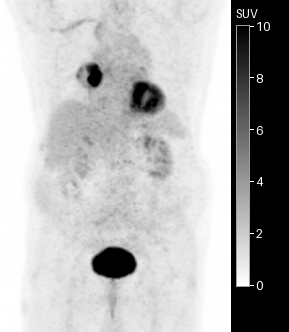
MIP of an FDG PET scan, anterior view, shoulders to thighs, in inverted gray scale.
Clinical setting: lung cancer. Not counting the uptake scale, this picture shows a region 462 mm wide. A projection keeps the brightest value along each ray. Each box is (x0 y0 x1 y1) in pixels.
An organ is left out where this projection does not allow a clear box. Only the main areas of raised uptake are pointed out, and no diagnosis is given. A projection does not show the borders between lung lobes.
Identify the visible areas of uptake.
[{"structure": "heart", "location": "(87 60 167 117)", "uptake": "peak above SUV 10, the top of the scale"}, {"structure": "liver", "location": "(43 100 150 172)", "uptake": "projected value about SUV 2.7"}, {"structure": "spleen", "location": "(144 101 187 141)", "uptake": "projected value about SUV 2.1"}, {"structure": "left kidney", "location": "(138 130 174 184)", "uptake": "peak SUV 5.9 in this picture"}, {"structure": "right kidney", "location": "(70 132 97 181)", "uptake": "peak SUV 4.8 in this picture"}, {"structure": "urinary bladder", "location": "(89 244 138 282)", "uptake": "peak above SUV 10, the top of the scale"}]
An area of increased uptake lies in the chest, right of the midline, covering (75 61 103 91); peak above SUV 10, the top of the scale. There is a focus of increased uptake in the chest, left of the midline (peak SUV 4.3 in this picture), at (137 66 147 75). Focal uptake in the chest, right of the midline, at (94 22 103 35): peak SUV 3.9 in this picture.